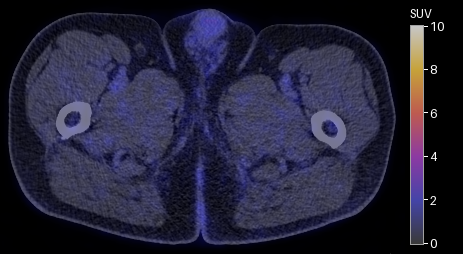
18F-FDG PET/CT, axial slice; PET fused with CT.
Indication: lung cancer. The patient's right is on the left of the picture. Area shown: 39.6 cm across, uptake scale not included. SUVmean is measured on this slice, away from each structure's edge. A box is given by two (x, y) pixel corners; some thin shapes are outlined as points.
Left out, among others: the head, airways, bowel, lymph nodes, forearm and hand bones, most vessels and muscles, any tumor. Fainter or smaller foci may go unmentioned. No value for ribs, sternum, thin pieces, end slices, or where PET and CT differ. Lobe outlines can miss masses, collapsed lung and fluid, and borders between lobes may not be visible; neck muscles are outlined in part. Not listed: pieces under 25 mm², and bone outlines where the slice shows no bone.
Upper thighs.
The left gluteus maximus is at (240, 160)-(350, 224), mean SUV 0.6. Right gluteus maximus (49, 152)-(161, 222): mean SUV 0.6. Left femur, (311, 110)-(345, 147), mean SUV 0.8. Right femur, (56, 101)-(91, 138), mean SUV 0.8.